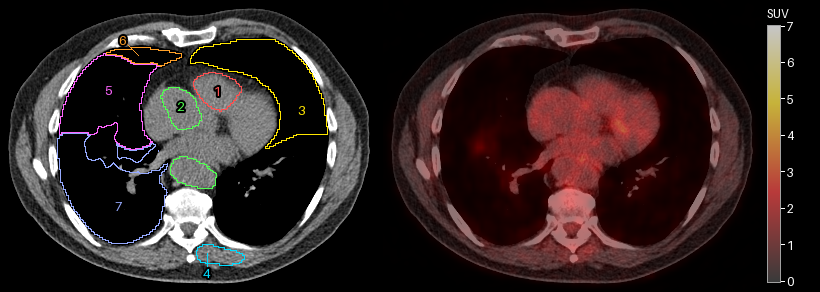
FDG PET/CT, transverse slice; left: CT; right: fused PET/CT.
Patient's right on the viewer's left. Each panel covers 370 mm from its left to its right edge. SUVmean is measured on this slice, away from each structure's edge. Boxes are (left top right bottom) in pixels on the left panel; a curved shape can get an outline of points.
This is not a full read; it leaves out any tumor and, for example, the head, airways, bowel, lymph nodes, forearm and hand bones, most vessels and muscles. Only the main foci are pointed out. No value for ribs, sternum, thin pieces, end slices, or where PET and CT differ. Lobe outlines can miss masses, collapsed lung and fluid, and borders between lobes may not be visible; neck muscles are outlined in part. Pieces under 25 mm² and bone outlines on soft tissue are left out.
Thoracic level.
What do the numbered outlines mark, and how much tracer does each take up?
1: right ventricle, SUVmean 1.5
2: aorta, SUVmean 1.7
3: left upper lobe, SUVmean 0.2
4: left deep back muscles, SUVmean 1.0
5: right middle lobe, SUVmean 0.3
6: right upper lobe
7: right lower lobe, SUVmean 0.5
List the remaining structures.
Left lower lobe: (214 135 327 243); SUVmean 0.5
Myocardium: (225 89 279 152); SUVmean 1.7
Left atrium: (170 133 235 162); SUVmean 1.8
Right atrium: (143 107 167 138); SUVmean 1.7
Left ventricle: (247 112 259 129)
Right deep back muscles: (139 243 184 263); SUVmean 1.0
Right scapula: (33 160 46 179)
Sternum: (176 28 214 46)
Vertebrae (parts of three levels): (168 189 210 208) and (170 224 182 235) and (194 224 207 235) and (171 235 204 251) and (187 255 193 262)
Right ribs: (109 39 117 47) and (60 69 78 95) and (50 110 58 132) and (50 147 56 174) and (65 204 99 245) and (145 216 172 243)
Left ribs: (294 47 322 86) and (327 109 335 132) and (327 143 334 166) and (301 189 321 224) and (206 218 246 247)